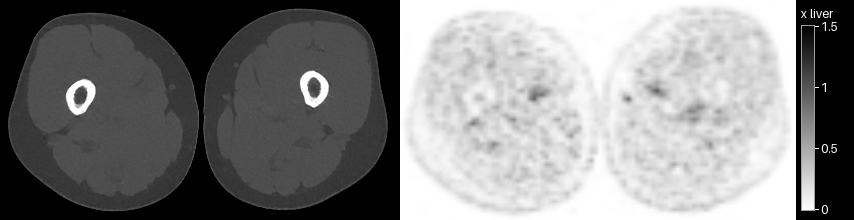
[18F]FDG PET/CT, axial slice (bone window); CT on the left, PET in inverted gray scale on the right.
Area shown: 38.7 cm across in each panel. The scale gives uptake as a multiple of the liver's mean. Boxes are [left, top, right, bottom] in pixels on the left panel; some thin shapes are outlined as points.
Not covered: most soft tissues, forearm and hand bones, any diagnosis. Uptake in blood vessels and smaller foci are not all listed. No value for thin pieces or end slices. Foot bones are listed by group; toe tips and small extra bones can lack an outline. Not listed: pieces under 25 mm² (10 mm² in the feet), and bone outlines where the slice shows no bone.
Thighs.
Left femur, [300, 69, 329, 108], mean uptake 0.2 times the liver's. Right femur, [65, 77, 96, 114], mean uptake 0.2 times the liver's.